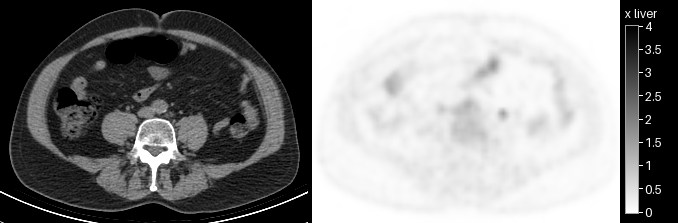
FDG PET/CT, transverse slice; CT on the left, PET in inverted gray scale on the right.
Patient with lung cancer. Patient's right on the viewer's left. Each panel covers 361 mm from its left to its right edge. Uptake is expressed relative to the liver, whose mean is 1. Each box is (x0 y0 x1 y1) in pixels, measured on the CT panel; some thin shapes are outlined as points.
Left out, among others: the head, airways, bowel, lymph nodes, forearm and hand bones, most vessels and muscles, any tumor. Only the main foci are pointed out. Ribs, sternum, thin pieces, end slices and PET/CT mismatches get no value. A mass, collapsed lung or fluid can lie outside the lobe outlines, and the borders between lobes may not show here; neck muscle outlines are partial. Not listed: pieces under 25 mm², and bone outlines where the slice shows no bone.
The slice passes through the abdomen.
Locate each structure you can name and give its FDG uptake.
Aorta at (156 100 167 111). IVC: (139 107 154 117). The left paraspinal muscles are at (159 165 206 198), about 0.3 x liver. The right paraspinal muscles are at (99 162 148 197), about 0.3 x liver. Left psoas muscle (178 116 205 149): about 0.3 x liver. Right psoas muscle, (103 112 135 144), about 0.4 x liver. The vertebra is at (128 119 182 190), about 0.8 x liver.